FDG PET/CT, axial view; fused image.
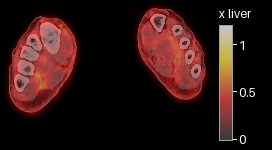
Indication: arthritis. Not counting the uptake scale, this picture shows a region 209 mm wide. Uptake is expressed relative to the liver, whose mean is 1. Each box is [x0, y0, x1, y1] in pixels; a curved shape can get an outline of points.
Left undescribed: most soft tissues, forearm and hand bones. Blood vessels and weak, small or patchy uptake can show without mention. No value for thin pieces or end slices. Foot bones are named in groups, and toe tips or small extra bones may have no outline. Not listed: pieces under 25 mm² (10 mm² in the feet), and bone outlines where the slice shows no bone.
The slice passes through the ankles or feet.
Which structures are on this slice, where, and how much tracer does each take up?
| Structure | Location | Uptake |
|---|---|---|
| left metatarsals | outline 175,24 182,25 183,34 189,39 189,48 194,52 194,60 200,64 198,77 193,77 190,71 192,68 186,63 186,53 180,46 180,38 173,34 172,27 and [150, 13, 165, 32] | about 0.2 x liver |
| right metatarsals | [14, 22, 60, 92] | about 0.2 x liver |